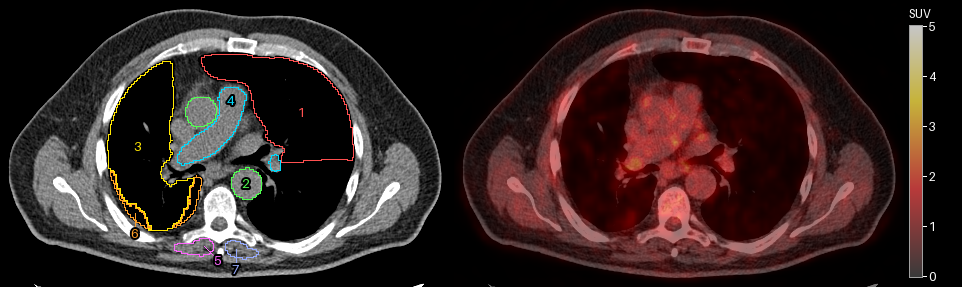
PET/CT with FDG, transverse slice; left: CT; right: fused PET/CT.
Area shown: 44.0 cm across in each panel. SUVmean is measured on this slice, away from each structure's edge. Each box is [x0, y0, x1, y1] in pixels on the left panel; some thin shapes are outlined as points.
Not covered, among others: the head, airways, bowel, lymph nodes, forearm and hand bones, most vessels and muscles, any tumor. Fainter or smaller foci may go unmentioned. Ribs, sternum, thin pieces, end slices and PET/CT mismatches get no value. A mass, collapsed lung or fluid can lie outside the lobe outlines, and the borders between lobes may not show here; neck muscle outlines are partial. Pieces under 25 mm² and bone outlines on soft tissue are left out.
The slice passes through the chest.
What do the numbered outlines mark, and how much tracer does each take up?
1: left upper lobe, SUVmean 0.4
2: aorta, SUVmean 1.4
3: right upper lobe, SUVmean 0.5
4: pulmonary artery, SUVmean 1.4
5: right deep back muscles, SUVmean 0.7
6: right lower lobe
7: left deep back muscles, SUVmean 0.7
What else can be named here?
Left lower lobe: [248, 160, 352, 240]; SUVmean 0.5
Left scapula: outline 394,182 399,186 397,191 386,199 369,218 342,235 336,235 342,229 355,225 370,215 385,189
Right scapula: outline 57,177 63,179 76,194 83,211 106,229 85,217 76,199 70,193 55,187 53,181
Sternum: [226, 37, 256, 53]
Vertebrae (parts of two levels): outline 216,187 226,187 232,194 235,201 233,225 253,237 253,245 240,237 217,240 202,234 185,242 191,232 207,223 204,200 and [217, 249, 223, 256]; SUVmean 1.7
Right ribs: [148, 44, 184, 66] and [104, 86, 123, 123] and [97, 141, 106, 176] and outline 107,198 134,229 150,235 155,240 139,240 130,236 114,219
Left ribs: [296, 52, 327, 74] and [353, 126, 361, 157] and [347, 175, 357, 202] and [237, 216, 247, 226] and outline 331,223 330,230 317,243 298,253 268,247 266,244 300,243 323,231 and [253, 232, 264, 242]